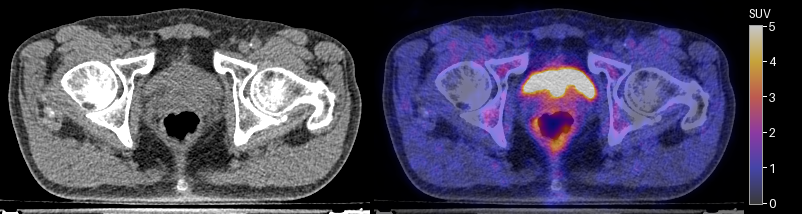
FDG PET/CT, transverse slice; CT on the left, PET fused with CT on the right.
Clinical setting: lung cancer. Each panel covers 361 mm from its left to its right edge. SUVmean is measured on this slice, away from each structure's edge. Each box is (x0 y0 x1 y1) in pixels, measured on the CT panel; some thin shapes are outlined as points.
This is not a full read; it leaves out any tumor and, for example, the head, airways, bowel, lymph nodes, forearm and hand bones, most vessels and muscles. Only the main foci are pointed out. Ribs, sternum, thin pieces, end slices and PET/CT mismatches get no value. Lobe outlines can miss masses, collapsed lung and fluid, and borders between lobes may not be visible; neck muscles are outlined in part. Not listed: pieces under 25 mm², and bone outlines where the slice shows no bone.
Pelvic level.
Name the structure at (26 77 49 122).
Right gluteus medius, SUVmean about 1.0.
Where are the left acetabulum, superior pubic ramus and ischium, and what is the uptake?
Outline 215,52 255,65 254,73 243,86 243,96 282,117 279,124 261,128 243,144 235,144 233,83 228,74 219,73 213,65; SUVmean about 1.1.
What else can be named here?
Left gluteus maximus: (213 129 342 184); SUVmean about 0.8
Right femoral artery: (112 35 120 44)
Urinary bladder: (143 60 222 101); peak over SUV 5, where the scale ends
Right hip bone around the acetabulum: outline 150,52 154,52 154,64 151,70 138,75 132,88 128,109 131,145 127,147 114,131 96,124 87,114 109,103 111,105 123,94 124,85 112,67 113,60 132,59; SUVmean about 1.4
Left iliopsoas: (256 37 306 71); SUVmean about 1.1
Left femoral artery: (250 37 262 48)
Left femur: (250 67 334 129); SUVmean about 0.6
Right gluteus maximus: (29 122 152 184); SUVmean about 0.8
Right iliopsoas: (70 29 114 54); SUVmean about 1.0
Right femoral vein: (119 39 131 48)
Right gluteus minimus: (42 94 55 108)
Right femur: (61 61 117 111); SUVmean about 0.6
Left femoral vein: (238 40 249 53)
Coccyx or lowest sacrum: (179 180 183 188)